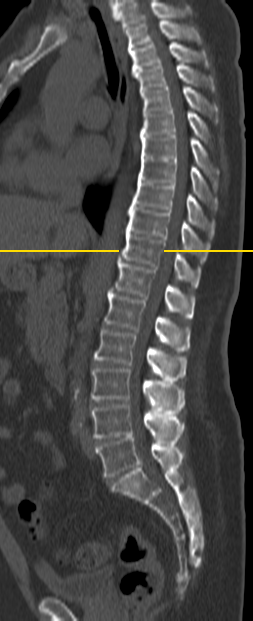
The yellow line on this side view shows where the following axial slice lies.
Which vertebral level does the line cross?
The line crosses the T11 vertebral body.
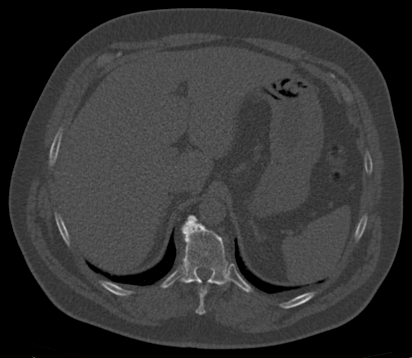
CT, axial slice, bone window.
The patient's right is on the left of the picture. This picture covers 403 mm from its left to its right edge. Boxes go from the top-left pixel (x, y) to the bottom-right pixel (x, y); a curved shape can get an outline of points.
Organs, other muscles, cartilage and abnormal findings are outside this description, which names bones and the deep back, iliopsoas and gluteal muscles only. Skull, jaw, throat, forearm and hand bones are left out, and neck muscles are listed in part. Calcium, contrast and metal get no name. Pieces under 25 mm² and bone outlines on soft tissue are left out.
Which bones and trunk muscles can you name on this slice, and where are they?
The part of T10 is at (196, 286) to (207, 315). T11: (181, 224) to (227, 284). Left rib 8 at (365, 152) to (372, 174). The left rib 9 is at (355, 215) to (366, 242). Left rib 10 at (279, 292) to (314, 308). The left rib 11 is at (227, 264) to (250, 291). Right rib 8 at outline (71, 101) (74, 101) (73, 102) (74, 103) (72, 104) (72, 107) (69, 109) (70, 110) (67, 113) (66, 118) (63, 123) (62, 132) (60, 135) (60, 144) (58, 145) (57, 158) (55, 159) (55, 162) (53, 163) (53, 165) (50, 165) (48, 164) (48, 160) (50, 159) (48, 157) (50, 156) (51, 145) (53, 144) (54, 137) (58, 134) (62, 119) (66, 118) (64, 116) (66, 110) (72, 105). The right rib 9 is at (56, 214) to (69, 247). The right rib 10 is at (102, 282) to (133, 295). Right rib 11 at (162, 266) to (182, 287). Left paraspinal muscles at (207, 291) to (269, 327). Right paraspinal muscles at (131, 288) to (194, 319).